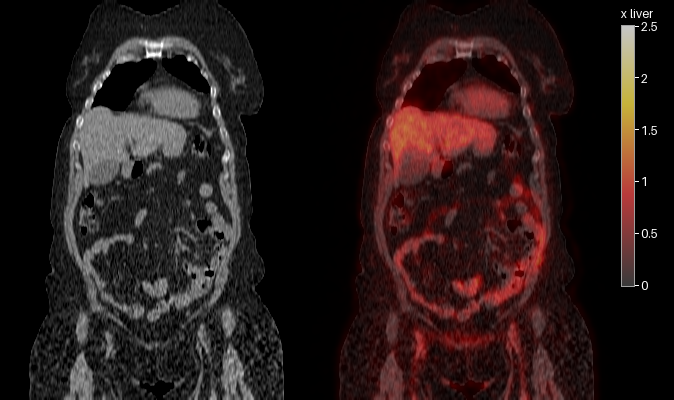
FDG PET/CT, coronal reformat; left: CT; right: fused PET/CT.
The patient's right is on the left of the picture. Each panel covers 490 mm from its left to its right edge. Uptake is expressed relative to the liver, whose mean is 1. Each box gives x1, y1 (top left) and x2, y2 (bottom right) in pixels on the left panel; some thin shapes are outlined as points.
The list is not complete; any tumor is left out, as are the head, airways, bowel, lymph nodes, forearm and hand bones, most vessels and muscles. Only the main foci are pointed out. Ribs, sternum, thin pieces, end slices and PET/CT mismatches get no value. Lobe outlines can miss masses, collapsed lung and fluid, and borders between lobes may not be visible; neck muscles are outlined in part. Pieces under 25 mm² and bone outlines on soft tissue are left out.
The plane lies in the front part of the trunk.
Anatomy and uptake:
- Gallbladder: x1=89 y1=159 x2=118 y2=183; mean uptake 0.4 times the liver's
- Liver: x1=80 y1=106 x2=183 y2=186; here 0.9 times the whole liver's mean
- Right middle lobe: x1=93 y1=78 x2=142 y2=108; mean uptake 0.2 times the liver's
- Left upper lobe: x1=163 y1=56 x2=209 y2=93; mean uptake 0.1 times the liver's
- Right upper lobe: x1=110 y1=59 x2=155 y2=80; mean uptake 0.2 times the liver's
- Pancreas: x1=146 y1=162 x2=162 y2=174
- Stomach: x1=163 y1=131 x2=186 y2=158; mean uptake 0.6 times the liver's
- Right ventricle: x1=144 y1=84 x2=197 y2=118; mean uptake 0.6 times the liver's
- Left femoral artery: x1=200 y1=325 x2=205 y2=336
- Right femoral artery: x1=106 y1=331 x2=110 y2=346
- Portal and splenic vein: x1=127 y1=141 x2=132 y2=146
- Sternum: x1=145 y1=41 x2=162 y2=58
- Right ribs: x1=103 y1=72 x2=109 y2=77 and x1=94 y1=84 x2=101 y2=90 and x1=86 y1=100 x2=92 y2=105 and x1=77 y1=116 x2=82 y2=124 and x1=73 y1=141 x2=79 y2=149
- Left ribs: x1=190 y1=56 x2=196 y2=61 and x1=211 y1=87 x2=215 y2=96 and x1=213 y1=106 x2=219 y2=115 and x1=220 y1=128 x2=226 y2=136 and x1=224 y1=153 x2=229 y2=158